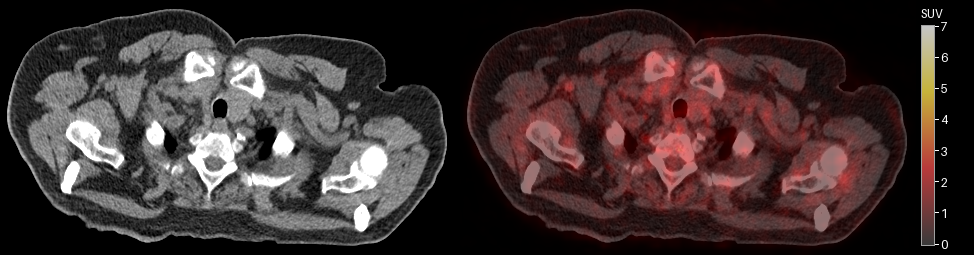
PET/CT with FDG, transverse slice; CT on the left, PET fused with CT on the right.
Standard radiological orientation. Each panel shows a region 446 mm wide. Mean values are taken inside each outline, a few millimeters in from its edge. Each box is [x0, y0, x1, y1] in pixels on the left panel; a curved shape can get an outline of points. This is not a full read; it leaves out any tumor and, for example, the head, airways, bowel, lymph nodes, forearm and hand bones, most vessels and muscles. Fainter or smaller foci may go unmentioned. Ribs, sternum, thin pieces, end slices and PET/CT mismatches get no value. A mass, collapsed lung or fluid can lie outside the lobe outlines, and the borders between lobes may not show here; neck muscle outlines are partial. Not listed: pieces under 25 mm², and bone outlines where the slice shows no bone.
The slice passes through the thoracic inlet.
[{"structure": "upper lobe of the left lung", "location": "[260, 130, 271, 136]"}, {"structure": "upper lobe of the right lung", "location": "[166, 139, 173, 150]"}, {"structure": "left lobe of the thyroid", "location": "[226, 89, 250, 121]", "uptake": "mean SUV 1.6"}, {"structure": "right lobe of the thyroid", "location": "[202, 85, 215, 112] and [216, 90, 225, 98]"}, {"structure": "left paraspinal muscles", "location": "[217, 179, 248, 207]", "uptake": "mean SUV 1.0"}, {"structure": "right paraspinal muscles", "location": "[172, 171, 202, 201]", "uptake": "mean SUV 1.0"}, {"structure": "left clavicle", "location": "[231, 64, 266, 97]", "uptake": "mean SUV 1.3"}, {"structure": "right clavicle", "location": "[182, 52, 213, 81]", "uptake": "mean SUV 1.6"}, {"structure": "left humerus", "location": "[355, 145, 387, 179]", "uptake": "mean SUV 0.9"}, {"structure": "left scapula", "location": "[323, 161, 377, 194] and [354, 204, 370, 230]", "uptake": "mean SUV 0.8"}, {"structure": "right scapula", "location": "[66, 117, 123, 166] and [61, 161, 80, 192]", "uptake": "mean SUV 0.9"}, {"structure": "sternum", "location": "[232, 61, 246, 72] and [205, 54, 216, 65]"}, {"structure": "vertebrae (parts of two levels)", "location": "[188, 134, 236, 190] and [172, 165, 182, 173] and [241, 173, 250, 184]", "uptake": "mean SUV 1.9"}, {"structure": "right rib", "location": "[147, 122, 163, 145]"}, {"structure": "left ribs", "location": "[272, 133, 293, 155] and [251, 173, 288, 186]"}]